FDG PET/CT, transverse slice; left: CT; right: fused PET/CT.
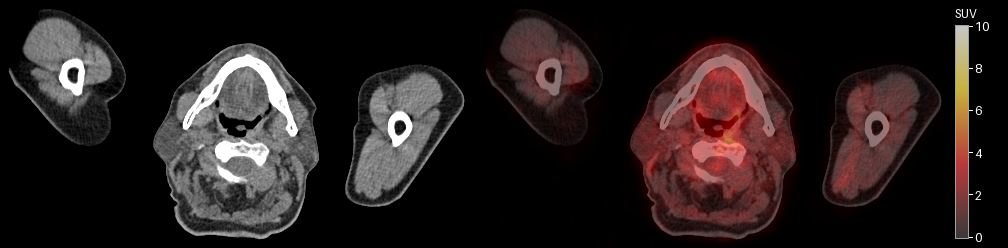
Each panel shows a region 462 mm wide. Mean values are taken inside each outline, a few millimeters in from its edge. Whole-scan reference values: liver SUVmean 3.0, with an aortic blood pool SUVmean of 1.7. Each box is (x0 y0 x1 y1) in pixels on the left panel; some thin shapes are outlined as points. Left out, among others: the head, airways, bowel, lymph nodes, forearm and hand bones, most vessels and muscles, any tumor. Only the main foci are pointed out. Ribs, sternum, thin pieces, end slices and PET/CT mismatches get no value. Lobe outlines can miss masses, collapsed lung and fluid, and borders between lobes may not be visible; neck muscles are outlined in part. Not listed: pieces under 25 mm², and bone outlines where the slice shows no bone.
Level of the upper cervical spine.
Structures:
Left humerus: (388 111 411 146); SUVmean 0.7
Right humerus: (60 58 84 95); SUVmean 0.8
Cervical vertebrae (parts of two levels): (216 141 267 164) and (219 169 241 181); SUVmean 2.9
Focal uptake at the level of the upper neck, left of the midline, next to the spine, at (246 130 261 144): peak SUV 5.2 in this picture. At the edge of a vertebra, degenerative change or muscle can take up FDG; infection, inflammation or a tumor can look the same.